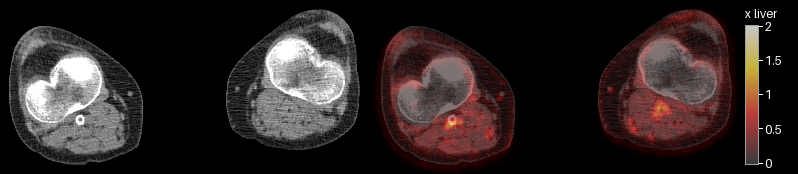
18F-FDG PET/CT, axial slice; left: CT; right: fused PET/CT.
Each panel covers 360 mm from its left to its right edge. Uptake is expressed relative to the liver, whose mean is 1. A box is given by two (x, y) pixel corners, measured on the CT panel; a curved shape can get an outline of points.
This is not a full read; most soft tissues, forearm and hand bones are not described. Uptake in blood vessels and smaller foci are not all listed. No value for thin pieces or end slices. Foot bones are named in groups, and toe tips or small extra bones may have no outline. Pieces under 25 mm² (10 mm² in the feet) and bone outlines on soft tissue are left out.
Knee region.
Outlined structures:
Right fibula: (76, 115)-(82, 121)
Left tibia: (266, 38)-(345, 104); mean uptake 0.1 times the liver's
Right tibia: (25, 55)-(101, 123); mean uptake 0.1 times the liver's